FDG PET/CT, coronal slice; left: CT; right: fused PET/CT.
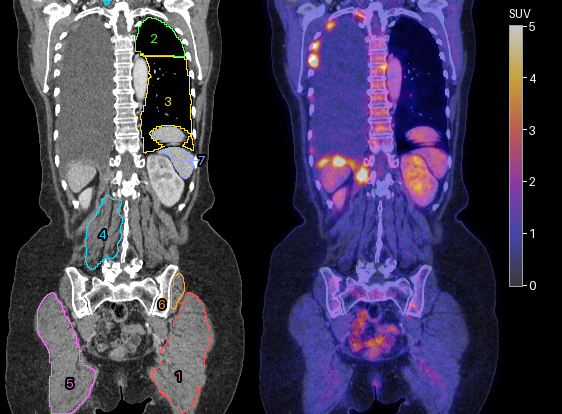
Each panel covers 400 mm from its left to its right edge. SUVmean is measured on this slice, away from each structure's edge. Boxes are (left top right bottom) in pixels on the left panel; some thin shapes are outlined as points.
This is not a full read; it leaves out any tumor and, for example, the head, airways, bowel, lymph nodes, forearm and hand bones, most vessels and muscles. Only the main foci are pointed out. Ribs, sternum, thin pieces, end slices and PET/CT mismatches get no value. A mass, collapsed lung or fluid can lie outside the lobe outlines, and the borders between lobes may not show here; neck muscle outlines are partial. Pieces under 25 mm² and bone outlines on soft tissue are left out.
The plane lies in the back part of the trunk.
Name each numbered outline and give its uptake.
1: left gluteus maximus, SUVmean 1.0
2: left upper lobe, SUVmean 0.5
3: left lower lobe, SUVmean 0.6
4: right deep back muscles, SUVmean 0.9
5: right gluteus maximus, SUVmean 1.0
6: left gluteus medius, SUVmean 0.7
7: spleen, SUVmean 2.3
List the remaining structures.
Left kidney: (146 155 183 205); SUVmean 2.9
Right kidney: (79 187 92 208)
Liver: (66 162 95 192); SUVmean 2.2
Aorta: (132 57 147 100); SUVmean 1.9
Left deep back muscles: (128 190 164 263) and (131 0 136 3); SUVmean 1.0
Right gluteus medius: (59 274 70 302); SUVmean 0.9
Left ilium: (152 264 177 317); SUVmean 1.5
Right ilium: (65 267 88 317); SUVmean 1.4
Sacrum: (84 277 158 313); SUVmean 1.3
Right clavicle: (69 0 76 2)
Right humerus: (34 0 40 1)
Left scapula: outline 164,0 192,1 192,5 188,9 189,24 200,68 200,78 198,78 195,50 187,22 178,12 168,11 163,3; SUVmean 1.0
Right scapula: outline 67,0 70,2 69,13 57,20 50,31 46,76 47,90 44,91 49,29 48,16 43,11 51,1 63,6; SUVmean 1.0
Vertebrae (parts of 17 levels): (110 2 128 11) and (102 7 117 20) and (124 7 142 20) and (126 20 132 30) and (110 21 121 36) and (114 37 132 51) and (114 52 132 64) and (114 66 131 77) and (113 78 132 90) and (113 92 136 105) and (114 105 136 118) and (114 120 137 134) and (114 136 139 151) and (132 154 139 165) and (115 155 119 165) and (110 172 120 184) and (118 174 139 197) and (134 191 139 197) and (112 192 114 195) and (124 202 127 214) and (122 219 127 246) and (120 249 125 261) and (124 258 142 274) and (131 259 134 264) and (102 260 120 276) and (110 262 119 268); SUVmean 2.4 outside the focus
Right ribs: outline 93,7 99,7 100,12 88,12 74,19 80,12 85,11 86,9 92,9 and (105 22 109 27) and (60 32 65 38) and (55 43 60 49) and (54 54 59 61) and (54 69 58 76) and (54 87 58 95) and (55 104 58 115) and (53 131 57 139) and (55 155 58 166) and (109 158 113 165) and (62 181 64 188) and (72 200 76 207)
Left ribs: outline 145,7 151,9 152,11 160,12 167,19 148,12 141,15 and (135 21 139 25) and (175 28 182 34) and (131 34 134 40) and (182 39 186 43) and (185 52 190 60) and (188 71 193 78) and (190 88 194 96) and (191 106 194 116) and (192 129 195 138) and (194 157 196 167) and (139 159 144 166) and (190 182 193 190) and (179 204 184 209)
On PET there is increased uptake at (160 157 164 163), in or next to the left kidney (peak SUV 4.2 in this picture).
Focal uptake in the chest, right of the midline, at (55 54 64 66): peak above SUV 5, the top of the scale. There is a focus of increased uptake in the chest, right of the midline, next to a right rib (peak above SUV 5, the top of the scale), at (59 41 64 50). A focus of increased uptake lies in the lower neck or upper chest, right of the midline, at (73 22 78 28); peak SUV 4.9 in this picture. Focal uptake at the edge of the spine, at (127 65 130 68): peak SUV 4.4 in this picture. At the edge of a vertebra, degenerative change or muscle can take up FDG; infection, inflammation or a tumor can look the same.
Further areas of uptake in the abdomen or pelvis: (102 167 112 181), (79 155 90 165) and (65 159 72 164); highest among them: peak above SUV 5, the top of the scale.